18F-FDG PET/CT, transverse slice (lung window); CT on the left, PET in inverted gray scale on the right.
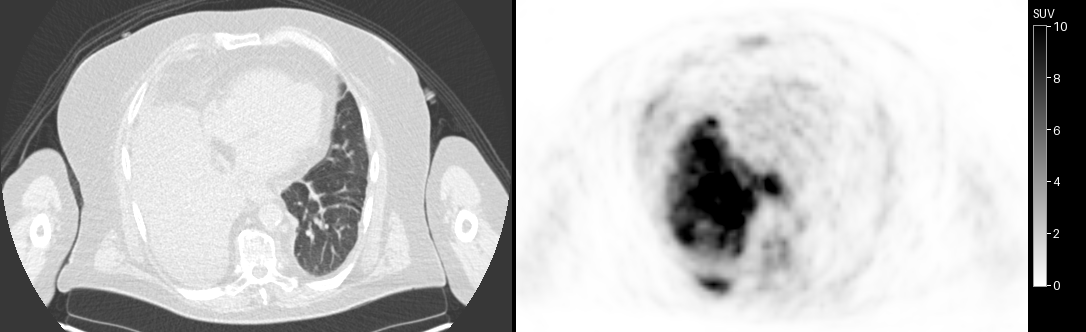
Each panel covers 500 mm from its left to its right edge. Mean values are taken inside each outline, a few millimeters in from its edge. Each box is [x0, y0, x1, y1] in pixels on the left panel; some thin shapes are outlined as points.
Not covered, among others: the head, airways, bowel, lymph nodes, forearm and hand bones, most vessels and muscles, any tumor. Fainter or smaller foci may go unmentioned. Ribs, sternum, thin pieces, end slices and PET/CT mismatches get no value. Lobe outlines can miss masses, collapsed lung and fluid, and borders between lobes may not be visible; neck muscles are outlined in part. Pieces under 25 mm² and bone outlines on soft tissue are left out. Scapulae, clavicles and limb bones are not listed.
Chest.
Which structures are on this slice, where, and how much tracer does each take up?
Outlined structures:
Left lower lobe: [281, 173, 367, 276]; SUVmean 0.6
Left upper lobe: [303, 80, 368, 181]; SUVmean 0.6
Myocardium: outline 294,82 311,82 319,86 327,105 322,138 305,156 298,156 295,151 311,135 317,116 317,102 308,90 298,90 291,95 277,115 255,122 275,93; SUVmean 1.2
Left atrium: [235, 136, 293, 179]; SUVmean 1.8
Right atrium: [200, 102, 250, 147]; SUVmean 1.7
Left ventricle: [255, 91, 316, 152]; SUVmean 1.4
Right ventricle: [223, 68, 296, 124]; SUVmean 1.5
Aorta: [258, 203, 282, 228]; SUVmean 1.7
Left deep back muscles: [268, 286, 307, 304]; SUVmean 1.0
Right deep back muscles: [220, 288, 257, 305]; SUVmean 1.1
Sternum: [223, 34, 260, 49]
Vertebrae (parts of two levels): [229, 231, 294, 295] and [259, 288, 264, 298]; SUVmean 3.2
Right ribs: [129, 85, 145, 122] and [123, 148, 130, 178] and [134, 205, 145, 241] and [235, 265, 241, 275] and [180, 284, 230, 299]
Left ribs: [324, 51, 333, 62] and [361, 108, 370, 138] and [371, 153, 377, 181] and [363, 199, 371, 232] and outline 349,266 350,270 347,275 334,287 314,289 310,285 306,285 306,283 333,279 347,270 and [289, 277, 297, 286]
An area of increased uptake lies in the chest, right of the midline, next to the left atrium, covering [149, 115, 274, 263]; peak above SUV 10, the top of the scale. Focal uptake in the chest, right of the midline, next to a right rib, at [180, 273, 216, 294]: peak above SUV 10, the top of the scale.